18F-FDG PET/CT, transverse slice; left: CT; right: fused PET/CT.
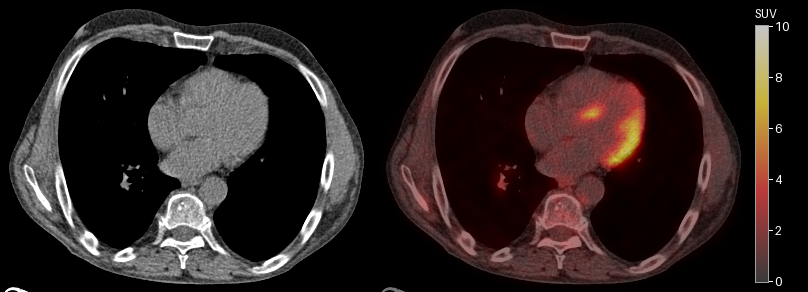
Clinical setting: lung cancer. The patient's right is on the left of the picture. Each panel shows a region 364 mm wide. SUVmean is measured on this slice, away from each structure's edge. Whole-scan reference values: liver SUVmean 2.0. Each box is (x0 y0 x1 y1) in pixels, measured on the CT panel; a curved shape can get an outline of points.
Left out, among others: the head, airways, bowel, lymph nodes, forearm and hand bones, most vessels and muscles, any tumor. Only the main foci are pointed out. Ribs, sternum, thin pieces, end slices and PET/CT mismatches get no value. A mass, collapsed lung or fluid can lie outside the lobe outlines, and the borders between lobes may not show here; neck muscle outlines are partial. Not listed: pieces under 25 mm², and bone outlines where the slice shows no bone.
Thoracic level.
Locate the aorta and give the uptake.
At (199 177 228 205); mean SUV 1.3, below the liver.
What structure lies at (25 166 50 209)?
Right scapula.
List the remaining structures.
Right paraspinal muscles: (138 250 177 272); mean SUV 1.0
Left ribs: (303 68 326 105) and (321 154 332 192) and (301 211 320 242) and (203 223 225 253) and (250 256 286 272)
Right ribs: outline 82,48 85,48 81,51 63,92 56,98 56,89 64,69 76,52 and (56 169 72 225) and (159 223 164 236) and (82 233 98 255) and (115 248 134 261)
Left ventricle: (198 91 262 155); mean SUV 2.6, above the liver
Vertebrae (parts of two levels): (164 194 206 229) and (161 239 203 253) and (179 256 186 267); mean SUV 1.8
Right atrium: (146 94 186 148); mean SUV 1.2, below the liver
Heart muscle: outline 244,82 257,82 266,89 271,100 271,119 265,139 257,150 242,161 230,161 227,156 248,145 258,132 263,116 258,94 252,90 241,93 220,118 204,114; mean SUV 4.8, well above the liver
Right ventricle: (181 68 242 116); mean SUV 1.4, below the liver
Sternum: (173 32 213 49)
Left paraspinal muscles: (189 251 231 275); mean SUV 1.0
Upper lobe of the left lung: (215 56 325 145); mean SUV 0.4, well below the liver
Left atrium: (164 137 226 178); mean SUV 1.3, below the liver
Lower lobe of the right lung: (62 149 178 247); mean SUV 0.6, well below the liver
Middle lobe of the right lung: (59 39 205 164); mean SUV 0.4, well below the liver
Lower lobe of the left lung: (215 134 325 259); mean SUV 0.4, well below the liver